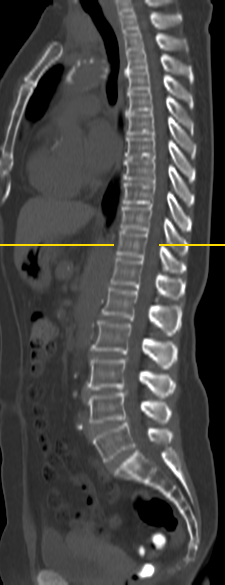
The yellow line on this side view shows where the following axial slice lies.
The line crosses the T11 vertebral body.
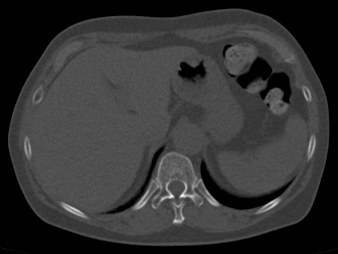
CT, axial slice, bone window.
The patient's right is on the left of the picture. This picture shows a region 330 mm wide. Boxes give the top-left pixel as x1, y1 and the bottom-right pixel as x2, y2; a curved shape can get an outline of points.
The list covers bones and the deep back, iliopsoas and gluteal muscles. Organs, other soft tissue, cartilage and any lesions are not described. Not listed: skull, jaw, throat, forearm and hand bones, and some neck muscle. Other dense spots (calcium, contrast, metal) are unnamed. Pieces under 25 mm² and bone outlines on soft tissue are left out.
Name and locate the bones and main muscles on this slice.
Labeled structures:
Part of T10: x1=172 y1=202 x2=184 y2=222
T11: x1=151 y1=151 x2=202 y2=208
Left paraspinal muscles: x1=183 y1=205 x2=237 y2=228
Right paraspinal muscles: x1=118 y1=205 x2=173 y2=231
Right ribs: x1=32 y1=85 x2=42 y2=102 and x1=25 y1=135 x2=30 y2=158 and x1=132 y1=180 x2=157 y2=210 and x1=60 y1=202 x2=85 y2=218
Left ribs: x1=302 y1=85 x2=310 y2=101 and x1=308 y1=134 x2=314 y2=159 and x1=196 y1=179 x2=221 y2=205 and x1=255 y1=197 x2=281 y2=213